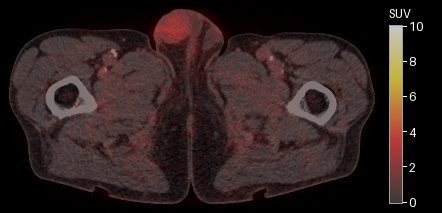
18F-FDG PET/CT, axial slice; PET fused with CT.
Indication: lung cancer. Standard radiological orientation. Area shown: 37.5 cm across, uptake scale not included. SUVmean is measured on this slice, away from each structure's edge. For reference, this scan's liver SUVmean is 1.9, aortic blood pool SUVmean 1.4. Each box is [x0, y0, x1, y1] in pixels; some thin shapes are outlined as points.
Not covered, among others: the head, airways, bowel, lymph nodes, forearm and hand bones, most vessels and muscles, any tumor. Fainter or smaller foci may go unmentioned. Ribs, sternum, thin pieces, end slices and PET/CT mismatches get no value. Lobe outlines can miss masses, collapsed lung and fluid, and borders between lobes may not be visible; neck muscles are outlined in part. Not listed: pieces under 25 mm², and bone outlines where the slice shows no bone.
Upper thighs.
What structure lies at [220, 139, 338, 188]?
Left gluteus maximus, SUVmean 0.5.
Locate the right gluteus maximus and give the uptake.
At [46, 136, 162, 188]; SUVmean 0.5.
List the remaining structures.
Left femur: [286, 81, 336, 124]; SUVmean 0.4
Right femur: [46, 75, 97, 118]; SUVmean 0.3